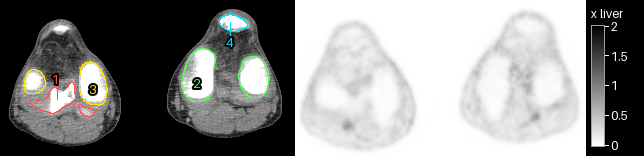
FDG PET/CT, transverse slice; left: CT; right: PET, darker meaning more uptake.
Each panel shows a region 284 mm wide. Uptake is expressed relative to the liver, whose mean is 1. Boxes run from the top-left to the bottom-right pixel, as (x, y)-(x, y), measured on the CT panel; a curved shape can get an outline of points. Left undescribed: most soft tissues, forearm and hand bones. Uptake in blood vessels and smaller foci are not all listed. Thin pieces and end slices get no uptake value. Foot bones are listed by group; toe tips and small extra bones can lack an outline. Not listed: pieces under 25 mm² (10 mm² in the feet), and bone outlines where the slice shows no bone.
At or near the knees.
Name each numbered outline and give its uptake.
1: right tibia, mean uptake 0.2 times the liver's
2: left femur, mean uptake 0.1 times the liver's
3: right femur, mean uptake 0.1 times the liver's
4: left patella, mean uptake 0.1 times the liver's
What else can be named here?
Right patella: (53, 25)-(68, 32)